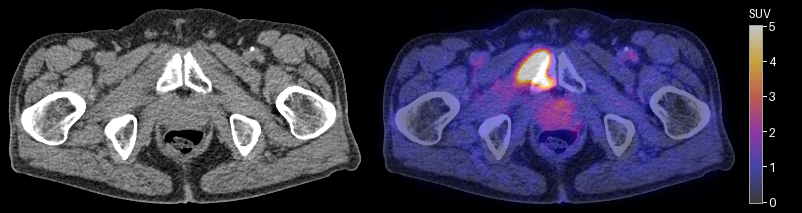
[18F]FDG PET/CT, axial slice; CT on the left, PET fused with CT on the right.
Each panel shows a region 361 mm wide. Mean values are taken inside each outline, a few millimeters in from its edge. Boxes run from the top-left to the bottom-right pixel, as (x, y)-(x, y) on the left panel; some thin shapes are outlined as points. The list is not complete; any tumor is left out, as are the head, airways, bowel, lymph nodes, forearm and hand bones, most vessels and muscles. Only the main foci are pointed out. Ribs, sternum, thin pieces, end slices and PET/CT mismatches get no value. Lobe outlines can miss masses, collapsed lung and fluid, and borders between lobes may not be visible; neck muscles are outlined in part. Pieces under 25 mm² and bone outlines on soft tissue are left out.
The slice passes through the pelvis.
| Structure | Location | Uptake |
|---|---|---|
| left gluteus maximus | (205, 135)-(343, 192) | SUVmean about 0.7 |
| right gluteus maximus | (24, 142)-(169, 192) | SUVmean about 0.6 |
| left iliopsoas | (267, 67)-(289, 86) | SUVmean about 1.0 |
| right iliopsoas | (67, 67)-(92, 89) | SUVmean about 1.0 |
| left ischium | (230, 113)-(260, 155) | SUVmean about 0.5 |
| left pubic bone | (184, 52)-(210, 95) | SUVmean about 0.9 |
| right ischium | (105, 115)-(137, 158) | SUVmean about 0.7 |
| right pubic bone | (156, 53)-(181, 92) | no mean, as the focus overlaps it |
| left femur | (276, 86)-(335, 139) | SUVmean about 0.4 |
| right femur | (21, 91)-(86, 145) | SUVmean about 0.4 |
Focal uptake over the right pubic body, at (143, 51)-(175, 86): peak over SUV 5, where the scale ends.